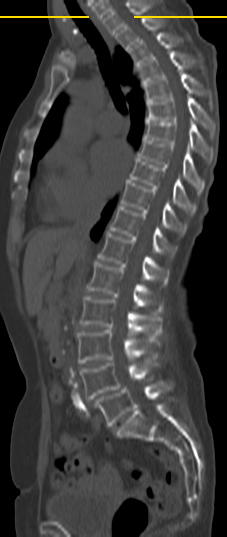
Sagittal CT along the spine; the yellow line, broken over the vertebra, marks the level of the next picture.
Level: T1.
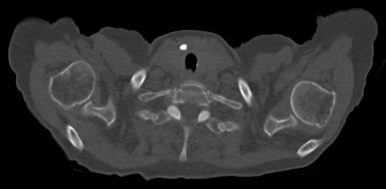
Axial CT, bone window.
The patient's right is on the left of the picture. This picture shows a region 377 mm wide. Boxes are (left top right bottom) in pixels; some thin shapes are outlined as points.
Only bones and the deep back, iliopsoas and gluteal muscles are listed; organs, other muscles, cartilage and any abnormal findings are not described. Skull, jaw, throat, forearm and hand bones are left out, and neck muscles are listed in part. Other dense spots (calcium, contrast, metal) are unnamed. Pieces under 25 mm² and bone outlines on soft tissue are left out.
| Structure | Location |
|---|---|
| part of C7 | (180 80 204 88) |
| T1 vertebra | (168 89 210 108) and (171 111 181 119) and (197 117 205 120) |
| part of T2 | (152 107 179 123) and (199 111 222 133) and (180 129 188 160) |
| left 1st rib | (211 94 241 108) |
| left 2nd rib | (221 121 238 130) |
| right 1st rib | (139 91 169 100) |
| right 2nd rib | (138 110 154 119) |
| left clavicle | (238 78 252 103) |
| right clavicle | (131 68 146 91) |
| left humerus | (290 80 335 127) |
| right humerus | (48 60 94 109) |
| left scapula | (264 113 301 135) and (297 139 321 156) |
| right scapula | (77 100 115 124) and (64 125 82 149) |
| left deep back muscles | (191 128 218 154) |
| right deep back muscles | (152 123 181 151) |